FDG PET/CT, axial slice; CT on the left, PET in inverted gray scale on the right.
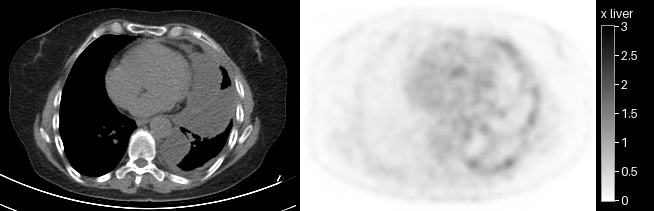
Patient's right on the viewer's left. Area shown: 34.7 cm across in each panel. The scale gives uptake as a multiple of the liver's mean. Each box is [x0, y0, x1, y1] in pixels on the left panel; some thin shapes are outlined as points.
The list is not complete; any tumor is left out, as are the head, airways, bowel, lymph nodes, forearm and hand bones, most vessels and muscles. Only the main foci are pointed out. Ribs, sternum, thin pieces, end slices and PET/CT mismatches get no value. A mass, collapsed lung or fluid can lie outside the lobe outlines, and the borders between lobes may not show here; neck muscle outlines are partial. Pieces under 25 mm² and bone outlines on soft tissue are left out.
Thoracic level.
Anatomy and uptake:
- Left lower lobe: [181, 135, 224, 169]; mean uptake 0.5 times the liver's
- Right lower lobe: [59, 103, 135, 176]; mean uptake 0.3 times the liver's
- Right middle lobe: [61, 35, 127, 113]; mean uptake 0.2 times the liver's
- Left upper lobe: [221, 70, 230, 88] and [221, 125, 230, 138]
- Myocardium: [149, 55, 189, 98]
- Left atrium: [132, 90, 174, 117]; mean uptake 0.8 times the liver's
- Right atrium: [104, 64, 139, 108]; mean uptake 0.8 times the liver's
- Left ventricle: [146, 75, 177, 95]; mean uptake 0.7 times the liver's
- Right ventricle: [122, 41, 174, 79]; mean uptake 0.7 times the liver's
- Aorta: [150, 116, 171, 137] and [180, 141, 188, 154]; mean uptake 0.8 times the liver's
- Left deep back muscles: [142, 175, 173, 191]; mean uptake 0.4 times the liver's
- Right deep back muscles: [111, 174, 134, 189]
- Left scapula: [240, 126, 251, 141]
- Right scapula: [42, 131, 48, 140]
- Sternum: [128, 24, 165, 34]
- Vertebrae (parts of two levels): [116, 136, 163, 180] and [136, 176, 140, 183]; mean uptake 0.8 times the liver's
- Right ribs: [76, 35, 96, 57] and [54, 92, 60, 106] and [53, 116, 58, 129] and [56, 137, 63, 154] and [67, 167, 82, 182] and [98, 173, 110, 181]
- Left ribs: [197, 33, 214, 46] and [236, 80, 243, 96] and [237, 106, 242, 121] and [229, 131, 236, 148] and [204, 158, 222, 178] and [169, 175, 189, 183]